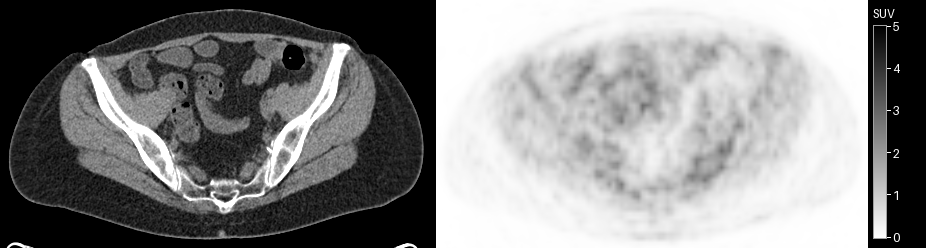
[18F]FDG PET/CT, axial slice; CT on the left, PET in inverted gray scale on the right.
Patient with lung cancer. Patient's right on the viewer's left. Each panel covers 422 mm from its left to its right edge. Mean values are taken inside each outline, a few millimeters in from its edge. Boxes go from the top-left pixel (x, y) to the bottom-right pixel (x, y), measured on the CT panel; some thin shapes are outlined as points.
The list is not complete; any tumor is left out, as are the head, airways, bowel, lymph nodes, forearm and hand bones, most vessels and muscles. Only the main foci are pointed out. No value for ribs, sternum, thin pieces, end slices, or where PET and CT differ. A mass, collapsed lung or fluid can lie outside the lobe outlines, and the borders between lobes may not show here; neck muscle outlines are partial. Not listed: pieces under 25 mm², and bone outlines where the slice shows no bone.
The slice passes through the pelvis.
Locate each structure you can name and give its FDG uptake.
The right iliac artery is at (159, 87) to (166, 92). Left iliac vein: (262, 99) to (275, 117). Right deep back muscles: (199, 202) to (215, 207). The left gluteus maximus is at outline (344, 145) (355, 148) (355, 160) (349, 166) (289, 194) (270, 197) (305, 165), SUVmean 0.7. Right gluteus maximus outline (80, 150) (95, 151) (124, 162) (175, 191) (187, 206) (182, 209) (171, 206) (129, 184) (83, 166) (77, 160): SUVmean 0.7. Left gluteus medius, outline (359, 67) (369, 73) (372, 81) (372, 104) (366, 123) (356, 134) (305, 158) (308, 141) (350, 98), SUVmean 0.9. Right gluteus medius outline (66, 85) (75, 91) (82, 112) (129, 145) (141, 163) (133, 163) (99, 147) (82, 146) (66, 137) (60, 121) (60, 93): SUVmean 0.8. The left gluteus minimus is at outline (347, 56) (352, 58) (355, 67) (349, 94) (335, 114) (316, 124) (316, 119) (336, 95) (340, 65), SUVmean 1.0. Right gluteus minimus, outline (80, 73) (89, 81) (96, 104) (124, 135) (100, 123) (83, 109) (77, 94), SUVmean 0.9. Left iliopsoas, (270, 54) to (332, 118), SUVmean 0.9. Right iliopsoas (106, 76) to (169, 126): SUVmean 1.1. Left ilium, outline (334, 44) (349, 47) (339, 65) (335, 95) (307, 128) (292, 166) (271, 186) (268, 162) (274, 141) (283, 127) (301, 115) (319, 94) (333, 64), SUVmean 1.7. Right ilium, outline (90, 58) (95, 59) (99, 74) (118, 106) (134, 121) (152, 130) (166, 145) (176, 183) (170, 186) (156, 175) (143, 161) (133, 139) (100, 107) (93, 79) (82, 66) (82, 62), SUVmean 1.5. Sacrum, (176, 164) to (269, 212), SUVmean 1.5.